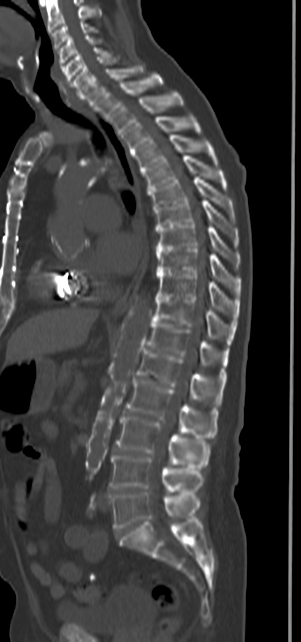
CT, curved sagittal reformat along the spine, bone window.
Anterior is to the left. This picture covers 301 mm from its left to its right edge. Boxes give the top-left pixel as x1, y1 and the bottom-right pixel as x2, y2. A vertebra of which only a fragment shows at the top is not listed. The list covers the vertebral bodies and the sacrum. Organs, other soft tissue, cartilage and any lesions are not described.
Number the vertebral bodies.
Vertebral bodies, top to bottom:
C2: x1=47 y1=0 x2=63 y2=32 (only partly shown)
C3: x1=54 y1=30 x2=68 y2=42
C4: x1=61 y1=43 x2=75 y2=58
C5: x1=64 y1=59 x2=83 y2=76
C6: x1=75 y1=71 x2=90 y2=88
C7: x1=83 y1=82 x2=103 y2=102
T1: x1=99 y1=96 x2=116 y2=114
T2: x1=111 y1=110 x2=133 y2=130
T3: x1=124 y1=126 x2=145 y2=148
T4: x1=134 y1=144 x2=159 y2=166
T5: x1=145 y1=162 x2=172 y2=186
T6: x1=151 y1=184 x2=183 y2=203
T7: x1=156 y1=204 x2=191 y2=224
T8: x1=159 y1=225 x2=194 y2=248
T9: x1=159 y1=249 x2=196 y2=270
T10: x1=158 y1=274 x2=194 y2=299
T11: x1=156 y1=300 x2=193 y2=323
T12: x1=150 y1=324 x2=187 y2=350
L1: x1=140 y1=352 x2=180 y2=383
L2: x1=130 y1=381 x2=169 y2=415
L3: x1=118 y1=417 x2=158 y2=450
L4: x1=112 y1=456 x2=149 y2=486
L5: x1=109 y1=493 x2=149 y2=527
Sacrum and coccyx: x1=119 y1=519 x2=214 y2=620